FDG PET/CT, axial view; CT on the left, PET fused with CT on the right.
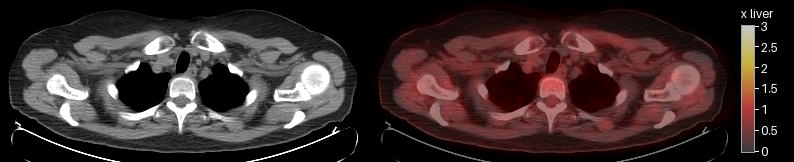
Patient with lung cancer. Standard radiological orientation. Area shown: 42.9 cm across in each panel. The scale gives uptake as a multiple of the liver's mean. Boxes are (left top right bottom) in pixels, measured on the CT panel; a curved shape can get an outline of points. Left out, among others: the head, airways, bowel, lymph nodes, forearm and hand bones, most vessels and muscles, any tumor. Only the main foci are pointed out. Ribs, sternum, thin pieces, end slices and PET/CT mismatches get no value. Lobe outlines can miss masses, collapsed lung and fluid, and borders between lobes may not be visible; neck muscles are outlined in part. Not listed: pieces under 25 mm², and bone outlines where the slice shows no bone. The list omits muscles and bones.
Level of the thoracic inlet.
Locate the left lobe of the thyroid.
At (182 46 196 55).
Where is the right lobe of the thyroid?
At (176 48 181 53).
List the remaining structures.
Upper lobe of the right lung: (118 63 168 111); about 0.3 x liver
Upper lobe of the left lung: (200 66 247 111); about 0.2 x liver